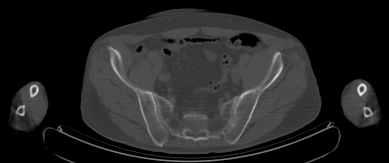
Axial CT, bone window.
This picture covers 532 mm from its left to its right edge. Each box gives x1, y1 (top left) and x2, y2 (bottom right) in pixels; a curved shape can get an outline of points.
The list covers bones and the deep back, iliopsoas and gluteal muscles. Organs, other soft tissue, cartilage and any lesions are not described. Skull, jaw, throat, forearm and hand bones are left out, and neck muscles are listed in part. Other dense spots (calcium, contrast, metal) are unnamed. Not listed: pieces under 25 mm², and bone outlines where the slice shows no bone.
Pelvis.
Anatomy:
Left ilium: outline 278,52 282,61 281,71 259,95 238,139 229,143 224,134 232,122 236,99 263,80 274,55
Right ilium: outline 108,47 119,53 126,79 153,93 156,112 166,136 161,146 153,141 148,132 136,93 118,77 112,68
Sacrum: x1=155 y1=96 x2=235 y2=140
Left deep back muscles: x1=204 y1=140 x2=221 y2=145
Right deep back muscles: x1=170 y1=138 x2=191 y2=146
Left gluteus maximus: outline 283,108 287,108 287,111 279,123 256,138 243,141 244,136 257,123
Right gluteus maximus: x1=111 y1=115 x2=147 y2=141
Left gluteus medius: outline 298,61 303,66 304,82 301,91 292,99 254,120 253,115 257,107 268,93 286,78
Right gluteus medius: outline 94,60 107,80 135,104 140,115 139,120 113,111 102,101 90,75 91,64
Left gluteus minimus: outline 289,55 294,55 296,60 283,78 267,90 281,72 285,59
Right gluteus minimus: outline 101,52 105,53 110,68 130,93 112,82 100,68 99,55
Left iliopsoas: x1=236 y1=41 x2=285 y2=88
Right iliopsoas: x1=113 y1=42 x2=160 y2=89